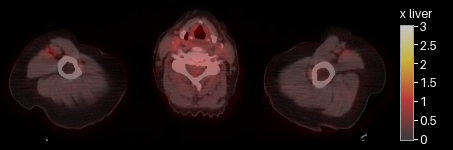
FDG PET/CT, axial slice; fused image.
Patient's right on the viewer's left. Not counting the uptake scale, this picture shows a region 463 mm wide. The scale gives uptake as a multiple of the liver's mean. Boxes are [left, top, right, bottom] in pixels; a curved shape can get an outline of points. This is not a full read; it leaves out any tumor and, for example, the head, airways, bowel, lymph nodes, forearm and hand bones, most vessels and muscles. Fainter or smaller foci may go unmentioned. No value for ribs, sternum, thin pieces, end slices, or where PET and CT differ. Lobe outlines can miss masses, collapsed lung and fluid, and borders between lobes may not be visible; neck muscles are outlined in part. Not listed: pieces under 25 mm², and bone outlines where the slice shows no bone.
The slice passes through the middle of the neck.
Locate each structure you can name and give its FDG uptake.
Left humerus, [312, 61, 334, 87], mean uptake 0.3 times the liver's. Right humerus [58, 56, 80, 79]: mean uptake 0.2 times the liver's. Cervical vertebra at [172, 51, 220, 89].